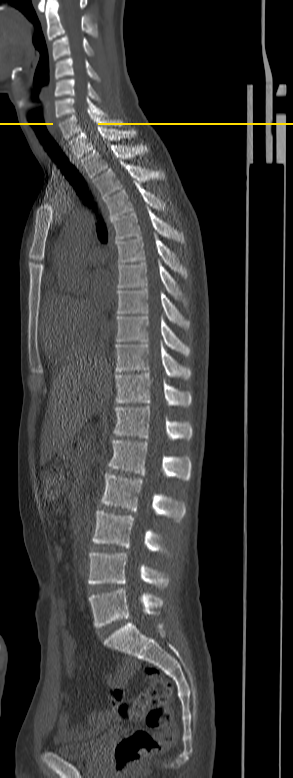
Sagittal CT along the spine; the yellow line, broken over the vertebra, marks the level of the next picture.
The line runs through the body of C7.
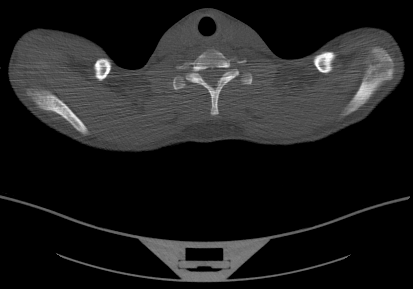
CT, axial slice, bone window.
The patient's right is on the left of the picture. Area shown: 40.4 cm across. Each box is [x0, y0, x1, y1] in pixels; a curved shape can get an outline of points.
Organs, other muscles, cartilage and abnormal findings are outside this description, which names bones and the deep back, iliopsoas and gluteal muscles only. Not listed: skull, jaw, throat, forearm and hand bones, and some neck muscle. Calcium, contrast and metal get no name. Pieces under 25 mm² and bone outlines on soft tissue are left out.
On this slice:
C7: outline 209,50 214,50 227,59 235,57 240,61 245,60 238,63 233,59 228,66 215,66 195,71 214,89 218,80 227,72 236,69 238,73 220,89 216,99 218,111 215,114 211,112 213,105 208,89 187,78 189,73 195,72 193,66 191,64 184,69 177,68 186,62 193,62
Part of T1: [173, 76, 184, 88] and [242, 73, 252, 83]
Left clavicle: [313, 52, 338, 73]
Right clavicle: [91, 58, 110, 80]
Right humerus: [34, 54, 54, 73]
Left scapula: outline 376,47 388,55 392,77 363,104 341,115 362,84 362,61
Right scapula: outline 54,67 60,72 50,88 84,125 87,134 54,111 39,107 30,94 34,73 45,74
Left paraspinal muscles (part): [222, 89, 246, 117]
Right paraspinal muscles (part): [179, 89, 206, 117]